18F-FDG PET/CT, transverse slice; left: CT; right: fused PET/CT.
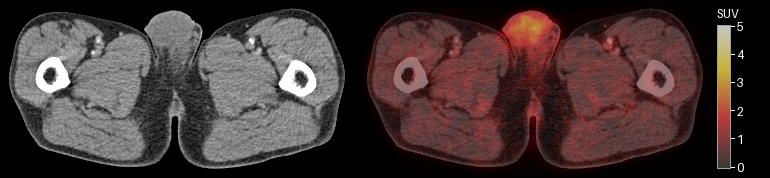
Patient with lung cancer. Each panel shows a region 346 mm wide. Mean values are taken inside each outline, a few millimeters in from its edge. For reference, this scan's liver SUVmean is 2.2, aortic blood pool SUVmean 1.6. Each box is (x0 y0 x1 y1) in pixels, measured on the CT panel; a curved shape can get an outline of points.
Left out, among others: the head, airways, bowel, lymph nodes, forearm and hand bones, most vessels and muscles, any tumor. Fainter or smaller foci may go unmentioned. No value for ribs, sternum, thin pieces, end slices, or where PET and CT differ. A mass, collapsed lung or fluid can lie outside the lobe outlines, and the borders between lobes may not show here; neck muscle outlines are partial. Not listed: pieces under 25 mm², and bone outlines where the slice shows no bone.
Level of the upper thighs, below the pelvic bones.
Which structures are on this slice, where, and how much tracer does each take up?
Outlined structures:
- Left gluteus maximus: (208 105 313 157); SUVmean about 0.6
- Right gluteus maximus: (45 102 139 154); SUVmean about 0.6
- Left femur: (279 60 315 96); SUVmean about 0.6
- Right femur: (36 57 69 92); SUVmean about 0.6